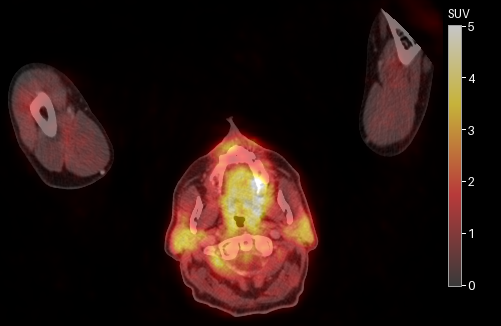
FDG PET/CT, axial slice; fused image.
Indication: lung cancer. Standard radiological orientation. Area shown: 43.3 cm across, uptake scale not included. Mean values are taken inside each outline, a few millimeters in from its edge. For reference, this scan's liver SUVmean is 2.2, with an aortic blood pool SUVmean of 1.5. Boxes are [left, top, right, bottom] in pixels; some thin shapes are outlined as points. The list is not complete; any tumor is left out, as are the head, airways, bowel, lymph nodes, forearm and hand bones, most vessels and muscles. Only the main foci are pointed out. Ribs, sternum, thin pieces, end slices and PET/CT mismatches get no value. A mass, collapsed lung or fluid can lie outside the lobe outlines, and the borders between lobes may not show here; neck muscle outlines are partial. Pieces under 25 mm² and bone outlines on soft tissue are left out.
Level of the upper cervical spine.
On this slice:
Left humerus: [389, 19, 419, 65]; SUVmean 0.3
Right humerus: [30, 91, 56, 137]; SUVmean 0.6
Cervical vertebrae (parts of two levels): [254, 235, 272, 254] and [219, 237, 238, 259] and [240, 237, 250, 250] and [203, 246, 215, 254]; SUVmean 2.5
Increased uptake at the level of the upper neck, near the midline, in front of the spine covers [222, 169, 270, 235] (peak above SUV 5, the top of the scale). There is a focus of increased uptake at the level of the upper neck, right of the midline, next to the spine (peak SUV 4.0 in this picture), at [212, 253, 224, 267]. There is a focus of increased uptake at the level of the upper neck, far right of the midline (peak SUV 3.8 in this picture), at [175, 229, 202, 250]. Focal uptake at the level of the upper neck, over 4 cm in front of the spine, at [223, 144, 233, 150]: peak SUV 3.5 in this picture. Focal uptake at the level of the upper neck, far left of the midline, at [297, 220, 309, 240]: peak SUV 3.4 in this picture.